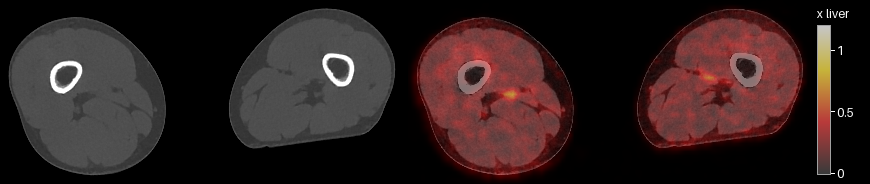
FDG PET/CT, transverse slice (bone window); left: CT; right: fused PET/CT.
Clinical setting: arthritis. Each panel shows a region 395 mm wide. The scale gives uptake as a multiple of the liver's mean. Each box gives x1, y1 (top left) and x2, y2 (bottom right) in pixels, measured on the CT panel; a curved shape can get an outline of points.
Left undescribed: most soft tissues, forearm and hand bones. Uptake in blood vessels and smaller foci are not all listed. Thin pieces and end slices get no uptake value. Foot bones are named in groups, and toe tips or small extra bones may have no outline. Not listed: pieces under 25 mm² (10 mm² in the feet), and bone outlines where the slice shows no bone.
Thighs.
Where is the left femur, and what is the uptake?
At x1=322 y1=51 x2=355 y2=85; mean uptake 0.1 times the liver's.
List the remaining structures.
Right femur: x1=49 y1=59 x2=83 y2=93; mean uptake 0.1 times the liver's